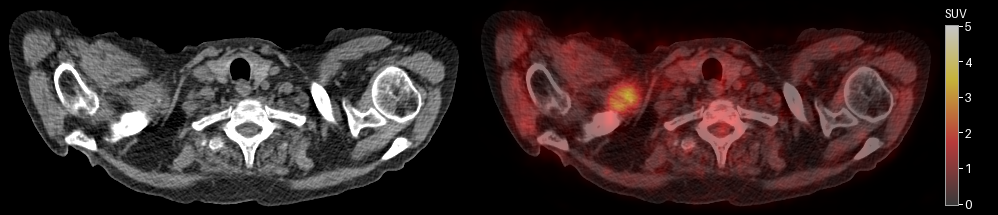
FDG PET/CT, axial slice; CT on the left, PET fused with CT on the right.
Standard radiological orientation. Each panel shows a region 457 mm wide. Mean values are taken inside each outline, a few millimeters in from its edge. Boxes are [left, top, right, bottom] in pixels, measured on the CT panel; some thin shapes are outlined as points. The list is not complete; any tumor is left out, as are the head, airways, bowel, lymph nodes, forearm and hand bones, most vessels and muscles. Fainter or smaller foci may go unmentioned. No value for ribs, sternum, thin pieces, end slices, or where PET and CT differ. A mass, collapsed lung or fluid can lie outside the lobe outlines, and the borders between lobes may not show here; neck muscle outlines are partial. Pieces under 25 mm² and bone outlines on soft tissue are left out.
The slice passes through the thoracic inlet.
Left thyroid lobe, [247, 57, 269, 85], SUVmean about 1.1. Right thyroid lobe, [211, 57, 231, 82], SUVmean about 1.1. The left deep back muscles are at [255, 141, 284, 170], SUVmean about 0.8. Right deep back muscles, [212, 142, 241, 167], SUVmean about 0.7. Left clavicle, [311, 83, 335, 122], SUVmean about 0.5. The right clavicle is at [105, 111, 149, 139], SUVmean about 0.9. The left humerus is at [372, 67, 421, 122], SUVmean about 0.3. Right humerus [54, 62, 98, 117]: SUVmean about 0.4. Left scapula [347, 107, 387, 136] and [383, 138, 409, 158]: SUVmean about 0.4. The right scapula is at [67, 129, 95, 150], SUVmean about 0.7. The vertebrae (parts of three levels) are at [239, 99, 259, 106] and outline 237,108 242,111 261,108 268,121 281,125 256,145 250,167 246,164 242,147 222,127 231,120 232,111 and [209, 138, 222, 149], SUVmean about 1.3. Right rib at [192, 108, 230, 129]. Left rib: [266, 107, 304, 126].
There is a focus of increased uptake in the lower neck, right of the midline (peak SUV 3.4 in this picture), at [141, 89, 163, 108].